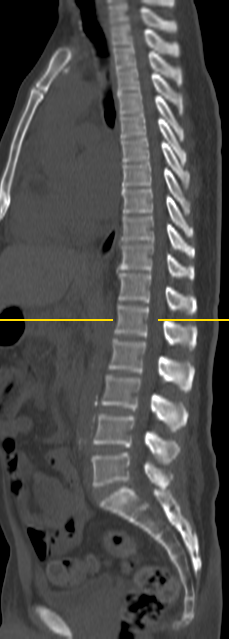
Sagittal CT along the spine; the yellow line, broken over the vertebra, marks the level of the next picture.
The line crosses the L1 vertebral body.
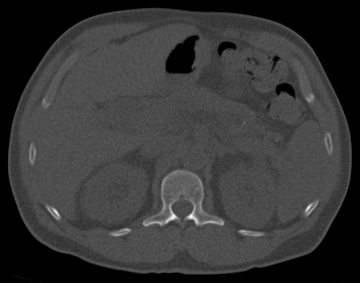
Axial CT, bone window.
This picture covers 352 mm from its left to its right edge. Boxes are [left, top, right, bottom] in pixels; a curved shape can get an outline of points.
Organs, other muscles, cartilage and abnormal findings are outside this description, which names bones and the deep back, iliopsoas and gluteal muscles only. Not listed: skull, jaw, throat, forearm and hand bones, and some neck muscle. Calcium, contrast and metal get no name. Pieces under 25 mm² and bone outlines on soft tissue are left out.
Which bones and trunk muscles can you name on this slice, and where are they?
| Structure | Location |
|---|---|
| L1 | [143, 171, 224, 225] |
| left rib 9 | [306, 94, 313, 101] |
| left rib 10 | [325, 132, 331, 153] |
| left rib 11 | [305, 198, 318, 214] |
| left rib 12 | [238, 229, 264, 236] |
| right rib 9 | [43, 97, 48, 105] |
| right rib 10 | [29, 143, 34, 162] |
| right rib 11 | [46, 205, 59, 219] |
| right rib 12 | [109, 228, 130, 234] |
| left paraspinal muscles | [188, 226, 262, 261] |
| right paraspinal muscles | [95, 226, 177, 259] |